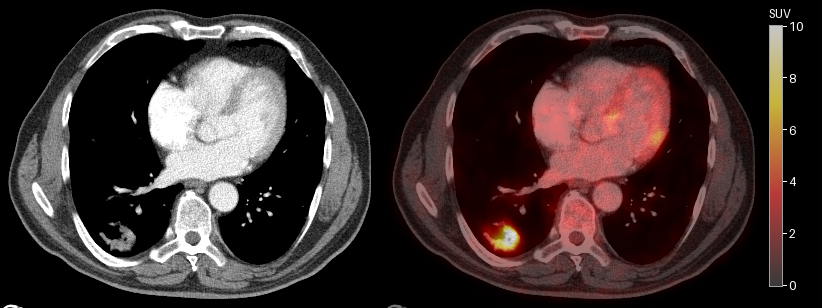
FDG PET/CT, axial view; left: CT; right: fused PET/CT.
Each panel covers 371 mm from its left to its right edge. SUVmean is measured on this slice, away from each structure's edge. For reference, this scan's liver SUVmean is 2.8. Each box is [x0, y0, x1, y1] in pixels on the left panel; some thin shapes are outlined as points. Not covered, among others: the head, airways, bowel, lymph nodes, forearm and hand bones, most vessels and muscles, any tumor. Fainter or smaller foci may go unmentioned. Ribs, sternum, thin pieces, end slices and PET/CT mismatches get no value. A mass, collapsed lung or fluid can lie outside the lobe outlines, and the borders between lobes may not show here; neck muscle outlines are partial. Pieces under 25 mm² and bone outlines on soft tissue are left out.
Thoracic level.
Structures:
Left lower lobe: [219, 168, 318, 263]; SUVmean 0.7, well below the liver
Right lower lobe: [73, 156, 181, 253]; SUVmean 1.0, well below the liver
Right middle lobe: [68, 34, 203, 183]; SUVmean 0.4, well below the liver
Left upper lobe: [257, 59, 324, 178] and [237, 39, 270, 46]; SUVmean 0.6, well below the liver
Myocardium: outline 254,67 269,67 280,73 289,93 289,115 283,138 273,152 258,163 251,163 250,157 267,143 279,113 279,96 274,83 267,76 259,76 253,80 235,115 214,115 234,85; SUVmean 3.2, similar to the liver
Left atrium: [168, 139, 249, 178]; SUVmean 2.4, similar to the liver
Right atrium: [148, 80, 200, 150]; SUVmean 2.4, similar to the liver
Left ventricle: [213, 77, 278, 158]; SUVmean 2.7, similar to the liver
Right ventricle: [184, 56, 253, 116]; SUVmean 1.8, below the liver
Aorta: [208, 182, 238, 212] and [201, 124, 206, 133]; SUVmean 2.2, below the liver
Left deep back muscles: [199, 256, 240, 280]; SUVmean 0.7
Right deep back muscles: [144, 254, 187, 276]; SUVmean 0.9
Right scapula: [33, 184, 52, 214]
Sternum: [183, 25, 224, 39]
Vertebrae (parts of two levels): outline 188,193 200,197 209,208 210,232 207,238 226,259 221,266 207,253 186,250 177,250 164,261 154,260 157,250 176,238 177,208 and [187, 256, 196, 267]; SUVmean 2.5
Right ribs: [85, 46, 105, 67] and [62, 94, 70, 126] and [62, 148, 69, 181] and outline 74,216 78,217 93,243 105,253 120,261 138,263 111,266 99,260 80,236 and [168, 229, 172, 235]
Left ribs: [298, 58, 310, 76] and [325, 94, 332, 123] and [324, 139, 330, 167] and [294, 187, 320, 246]
There is a focus of increased uptake in the right lung field, in or next to the right lower lobe (peak above SUV 10, the top of the scale), at [104, 223, 136, 251].